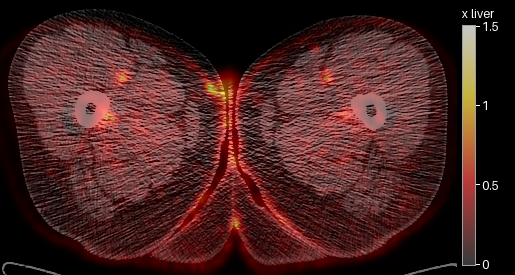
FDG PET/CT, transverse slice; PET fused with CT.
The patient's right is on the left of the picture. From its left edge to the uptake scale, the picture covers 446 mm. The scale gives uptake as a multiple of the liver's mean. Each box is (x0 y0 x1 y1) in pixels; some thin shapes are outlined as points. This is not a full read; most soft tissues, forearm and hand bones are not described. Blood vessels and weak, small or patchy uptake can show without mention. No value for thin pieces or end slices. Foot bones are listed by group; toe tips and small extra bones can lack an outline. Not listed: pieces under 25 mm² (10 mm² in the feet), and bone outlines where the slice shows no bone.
The slice passes through the thighs.
Outlined structures:
- Left gluteus maximus: (360 173 388 202)
- Left femur: (351 93 387 129); about 0.2 x liver
- Right femur: (74 90 110 127); about 0.3 x liver
Focal uptake between the thighs, at (206 83 228 98): up to 1.4 x liver.